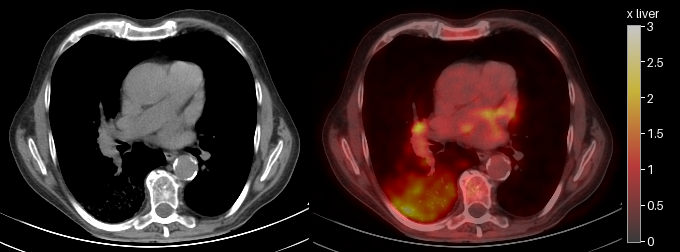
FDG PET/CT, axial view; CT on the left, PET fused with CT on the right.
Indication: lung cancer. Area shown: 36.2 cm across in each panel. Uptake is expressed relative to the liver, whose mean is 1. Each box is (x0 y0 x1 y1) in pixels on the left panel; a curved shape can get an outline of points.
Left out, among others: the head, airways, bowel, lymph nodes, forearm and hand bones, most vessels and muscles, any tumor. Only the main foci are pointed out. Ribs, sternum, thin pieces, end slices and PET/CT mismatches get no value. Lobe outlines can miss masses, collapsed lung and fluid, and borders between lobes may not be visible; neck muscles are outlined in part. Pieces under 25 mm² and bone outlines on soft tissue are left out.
The slice passes through the chest.
Lower lobe of the left lung, (184 154 247 216), about 0.2 x liver. Lower lobe of the right lung, (53 124 92 182) and (128 142 164 164), about 0.3 x liver. Middle lobe of the right lung, (50 40 123 132), about 0.2 x liver. Upper lobe of the left lung, (161 32 255 171), about 0.2 x liver. The upper lobe of the right lung is at (82 36 158 76), about 0.1 x liver. The left atrium is at (160 122 178 139). The aorta is at (124 65 162 103) and (173 155 198 180), about 0.7 x liver. Pulmonary artery, outline 183,62 194,65 199,72 199,81 193,92 182,102 164,111 151,131 133,138 124,137 131,122 166,95 170,68 and (204 154 209 158), about 0.7 x liver. The left paraspinal muscles are at (170 224 196 236). The right paraspinal muscles are at (134 224 160 238). Left scapula at (261 142 282 179). Right scapula at (29 139 45 173). The sternum is at (124 24 169 40). Vertebrae (parts of two levels) outline 162,171 177,185 177,205 173,208 168,203 159,203 153,209 155,214 162,219 174,213 190,217 194,221 193,226 188,227 174,220 166,223 152,221 141,228 135,227 152,210 148,181 154,173 and (164 227 168 236): about 1.1 x liver. The right ribs are at (62 45 67 49) and (45 86 49 108) and (49 134 55 163) and outline 73,203 101,224 119,225 130,220 136,220 127,228 107,230 86,220. Left ribs: (228 37 244 55) and (255 83 260 104) and (254 126 259 151) and (226 185 248 216).
Increased uptake in the chest, right of the midline, next to a right rib covers (78 179 141 221) (up to 2.5 x liver). Focal uptake in the chest, right of the midline, at (100 122 111 134): up to 2.3 x liver. There is a focus of increased uptake in the chest, left of the midline, next to the pulmonary artery (up to 1.8 x liver), at (167 106 202 121). Focal uptake in the chest, left of the midline, at (182 127 184 133): up to 1.4 x liver.